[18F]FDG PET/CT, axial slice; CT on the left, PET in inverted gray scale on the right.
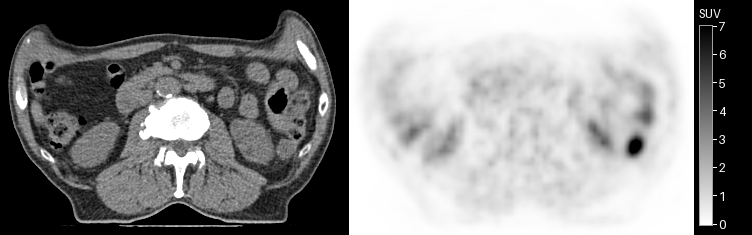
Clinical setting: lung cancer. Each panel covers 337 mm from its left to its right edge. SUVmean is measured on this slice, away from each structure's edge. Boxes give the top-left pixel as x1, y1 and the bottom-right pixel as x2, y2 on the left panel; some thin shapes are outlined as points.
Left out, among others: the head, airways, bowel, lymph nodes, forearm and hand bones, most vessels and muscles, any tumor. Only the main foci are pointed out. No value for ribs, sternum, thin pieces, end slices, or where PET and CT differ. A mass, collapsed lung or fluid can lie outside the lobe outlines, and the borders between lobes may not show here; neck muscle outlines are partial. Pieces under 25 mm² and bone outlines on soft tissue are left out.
Abdomen.
Left kidney x1=230 y1=119 x2=272 y2=162: SUVmean 2.8. Right kidney x1=71 y1=122 x2=118 y2=166: SUVmean 2.4. The liver is at x1=31 y1=102 x2=42 y2=122. The aorta is at x1=154 y1=76 x2=179 y2=95, SUVmean 1.4. The inferior vena cava is at x1=137 y1=90 x2=152 y2=104. The left deep back muscles are at x1=188 y1=163 x2=256 y2=207, SUVmean 0.9. Right deep back muscles x1=100 y1=165 x2=172 y2=209: SUVmean 0.9. The left psoas is at x1=210 y1=117 x2=232 y2=153, SUVmean 0.9. Right psoas, x1=125 y1=116 x2=144 y2=153, SUVmean 0.7. Vertebrae (parts of two levels): x1=140 y1=99 x2=209 y2=139 and x1=154 y1=148 x2=164 y2=166 and x1=196 y1=150 x2=204 y2=166 and outline 168,151 179,157 188,153 196,156 195,162 188,162 182,173 181,196 174,195 177,190 176,168 173,164 165,162. The right ribs are at x1=16 y1=91 x2=25 y2=107 and x1=40 y1=148 x2=53 y2=161. Left ribs: x1=310 y1=57 x2=313 y2=67 and x1=319 y1=93 x2=327 y2=113 and x1=299 y1=143 x2=310 y2=155.
Increased uptake in or close to the left kidney lies at x1=243 y1=126 x2=247 y2=133 and x1=252 y1=138 x2=258 y2=144; highest among them: peak SUV 4.6 in this picture.
There is also increased uptake at x1=293 y1=111 x2=300 y2=121 (peak SUV 4.6 in this picture), outside the named organs. Uptake is also increased at x1=278 y1=135 x2=294 y2=156 (peak above SUV 7, the top of the scale).